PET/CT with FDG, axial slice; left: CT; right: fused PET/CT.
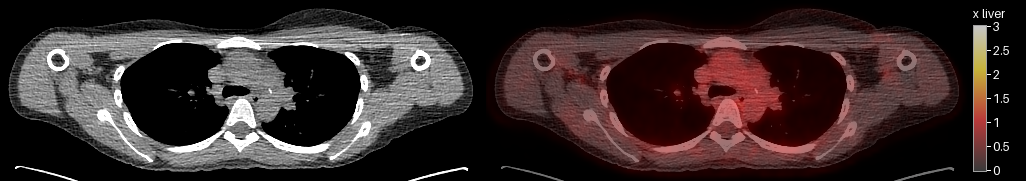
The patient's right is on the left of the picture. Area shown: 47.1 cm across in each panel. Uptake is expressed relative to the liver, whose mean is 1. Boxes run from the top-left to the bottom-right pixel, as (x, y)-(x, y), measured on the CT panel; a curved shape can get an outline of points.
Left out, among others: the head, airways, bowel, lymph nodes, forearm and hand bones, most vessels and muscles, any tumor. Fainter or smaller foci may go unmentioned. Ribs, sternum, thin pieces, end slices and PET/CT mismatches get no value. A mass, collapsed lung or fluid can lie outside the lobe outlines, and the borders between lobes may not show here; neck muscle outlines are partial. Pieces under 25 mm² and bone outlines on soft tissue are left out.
The slice passes through the chest.
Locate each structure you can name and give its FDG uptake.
Lower lobe of the left lung (262, 110)-(349, 146): about 0.3 x liver. The lower lobe of the right lung is at (135, 114)-(224, 144), about 0.3 x liver. Upper lobe of the left lung, (270, 45)-(360, 118), about 0.2 x liver. Upper lobe of the right lung (121, 44)-(226, 118): about 0.2 x liver. Aorta, (227, 56)-(281, 119), about 0.8 x liver. Pulmonary artery: (264, 68)-(286, 102). Left paraspinal muscles, (244, 142)-(276, 159), about 0.5 x liver. Right paraspinal muscles (207, 142)-(236, 158): about 0.4 x liver. The left humerus is at (411, 50)-(430, 70), about 0.2 x liver. Right humerus (47, 49)-(68, 70): about 0.2 x liver. The left scapula is at (352, 121)-(370, 142) and (330, 146)-(348, 159). The right scapula is at (98, 109)-(151, 161). The sternum is at (218, 36)-(259, 48). The vertebrae (parts of two levels) are at (227, 98)-(254, 127) and (226, 132)-(233, 136) and (247, 132)-(256, 136) and (224, 134)-(259, 150), about 0.7 x liver. Right ribs: (153, 40)-(180, 48) and (115, 66)-(123, 79) and (115, 91)-(122, 107) and (124, 114)-(140, 136) and outline (225, 126) (224, 131) (205, 147) (190, 151) (172, 150) (172, 148) (188, 146) (208, 139). Left ribs: (294, 43)-(317, 47) and (346, 52)-(359, 64) and (361, 75)-(366, 90) and (352, 98)-(362, 122) and outline (257, 129) (287, 145) (303, 146) (304, 148) (328, 145) (319, 151) (286, 150) (274, 145).